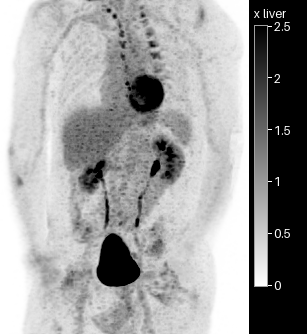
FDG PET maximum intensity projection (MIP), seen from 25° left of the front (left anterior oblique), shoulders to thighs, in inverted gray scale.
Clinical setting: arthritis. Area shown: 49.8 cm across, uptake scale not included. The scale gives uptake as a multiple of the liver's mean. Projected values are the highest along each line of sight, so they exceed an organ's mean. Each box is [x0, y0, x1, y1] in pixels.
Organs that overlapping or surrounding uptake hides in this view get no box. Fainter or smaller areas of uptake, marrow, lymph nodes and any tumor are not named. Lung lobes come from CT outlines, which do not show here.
| Structure | Location | Uptake |
|---|---|---|
| heart | [97, 65, 164, 118] | peak above 2.5 times the liver's mean, the top of the scale |
| liver | [60, 105, 142, 177] | projected value about 1.3 x the liver's mean |
| spleen | [146, 107, 192, 149] | projected value about 1.0 x the liver's mean |
| left kidney | [147, 134, 186, 187] | peak above 2.5 times the liver's mean, the top of the scale |
| right kidney | [72, 158, 110, 198] | peak above 2.5 times the liver's mean, the top of the scale |
| urinary bladder | [94, 232, 141, 287] | peak above 2.5 times the liver's mean, the top of the scale |
A focus of increased uptake lies over a right rib, at [125, 80, 128, 85]; peak above 2.5 times the liver's mean, the top of the scale. A focus of increased uptake lies over the spine, at [127, 86, 130, 90]; peak above 2.5 times the liver's mean, the top of the scale. Focal uptake in the lower neck or upper chest, right of the midline, at [111, 13, 117, 19]: peak above 2.5 times the liver's mean, the top of the scale. A focus of increased uptake lies in the chest, left of the midline, at [148, 40, 157, 47]; peak above 2.5 times the liver's mean, the top of the scale. Focal uptake in the chest, right of the midline, at [119, 52, 126, 60]: peak uptake 2.3 times the liver's mean. There is a focus of increased uptake in the chest, right of the midline (peak uptake 2.2 times the liver's mean), at [118, 40, 126, 49]. At the edge of a vertebra, degenerative change or muscle can take up FDG; infection, inflammation or a tumor can look the same.
Further areas of uptake project over the abdomen or pelvis at [104, 198, 109, 225] and [134, 216, 139, 227]; highest among them: peak above 2.5 times the liver's mean, the top of the scale.